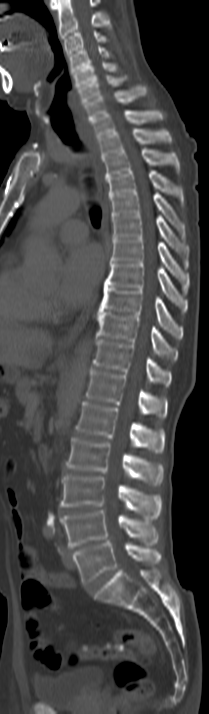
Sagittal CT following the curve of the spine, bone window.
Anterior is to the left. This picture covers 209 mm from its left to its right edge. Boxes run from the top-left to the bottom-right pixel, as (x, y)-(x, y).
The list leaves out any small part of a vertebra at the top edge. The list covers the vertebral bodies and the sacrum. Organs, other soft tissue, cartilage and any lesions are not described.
Vertebral levels from the top down:
C2: (58, 0)-(77, 38) (cut by the top edge)
C3: (65, 34)-(82, 51)
C4: (70, 51)-(88, 68)
C5: (75, 66)-(94, 83)
C6: (80, 82)-(99, 99)
C7: (86, 99)-(104, 115)
T1: (94, 116)-(113, 134)
T2: (100, 135)-(121, 153)
T3: (105, 154)-(129, 173)
T4: (108, 174)-(135, 194)
T5: (111, 195)-(139, 213)
T6: (113, 216)-(142, 236)
T7: (113, 240)-(144, 261)
T8: (108, 264)-(144, 287)
T9: (103, 288)-(142, 311)
T10: (99, 312)-(139, 340)
T11: (95, 342)-(133, 369)
T12: (88, 372)-(126, 401)
L1: (77, 404)-(116, 434)
L2: (68, 438)-(109, 470)
L3: (63, 477)-(104, 506)
L4: (63, 511)-(106, 545)
L5: (74, 543)-(115, 581)
Sacrum and coccyx: (94, 570)-(187, 704)